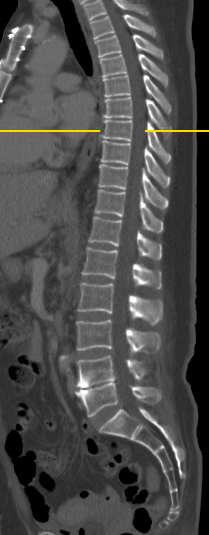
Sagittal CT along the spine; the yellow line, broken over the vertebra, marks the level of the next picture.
The slice is at T8.
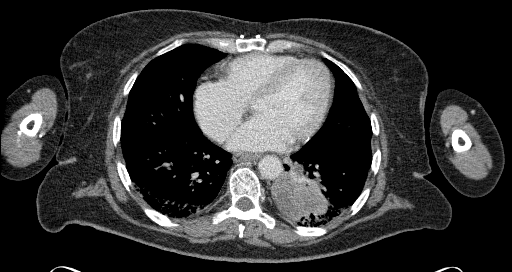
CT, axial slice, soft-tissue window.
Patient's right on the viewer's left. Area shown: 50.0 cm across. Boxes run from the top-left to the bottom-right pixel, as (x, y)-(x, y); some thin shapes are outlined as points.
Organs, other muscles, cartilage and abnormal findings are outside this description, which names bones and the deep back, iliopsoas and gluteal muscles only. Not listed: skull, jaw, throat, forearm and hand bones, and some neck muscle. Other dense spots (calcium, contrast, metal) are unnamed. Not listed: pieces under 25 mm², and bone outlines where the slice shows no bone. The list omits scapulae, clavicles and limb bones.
[{"structure": "part of T7", "location": "(238, 224)-(243, 236)"}, {"structure": "T8 vertebra", "location": "outline (244, 168) (253, 172) (259, 181) (257, 205) (264, 214) (273, 218) (271, 228) (257, 217) (240, 219) (228, 216) (214, 222) (215, 215) (231, 206) (243, 212) (255, 208) (247, 196) (232, 202) (229, 181) (235, 171)"}, {"structure": "left 4th rib", "location": "(324, 54)-(360, 87)"}, {"structure": "left 5th rib", "location": "(371, 114)-(377, 134)"}, {"structure": "left 6th rib", "location": "(372, 151)-(380, 173)"}, {"structure": "left 7th rib", "location": "(352, 189)-(368, 214)"}, {"structure": "left 8th rib", "location": "(298, 228)-(323, 234)"}, {"structure": "right 4th rib", "location": "(157, 40)-(180, 54)"}, {"structure": "right 5th rib", "location": "(124, 74)-(136, 94)"}, {"structure": "right 6th rib", "location": "(114, 118)-(120, 145)"}, {"structure": "right 7th rib", "location": "(118, 163)-(130, 190)"}, {"structure": "right 8th rib", "location": "(146, 211)-(176, 225)"}, {"structure": "sternum", "location": "(236, 35)-(265, 51)"}, {"structure": "left deep back muscles", "location": "(246, 221)-(288, 242)"}, {"structure": "right deep back muscles", "location": "(192, 218)-(237, 236)"}]